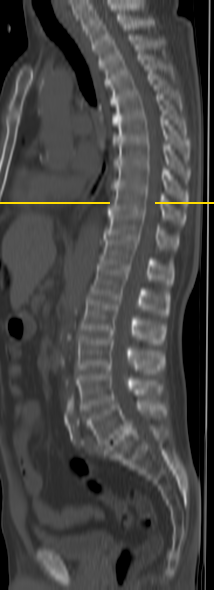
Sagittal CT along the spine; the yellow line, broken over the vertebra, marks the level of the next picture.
Level: T10.
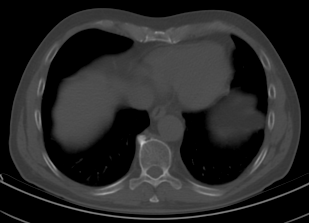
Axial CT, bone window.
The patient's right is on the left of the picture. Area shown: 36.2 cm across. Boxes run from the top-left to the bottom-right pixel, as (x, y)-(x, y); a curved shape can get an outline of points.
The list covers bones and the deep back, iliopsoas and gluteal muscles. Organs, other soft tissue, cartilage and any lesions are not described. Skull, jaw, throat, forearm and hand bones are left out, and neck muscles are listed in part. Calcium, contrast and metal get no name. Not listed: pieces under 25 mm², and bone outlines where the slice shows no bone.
Part of T9 at (150, 196)-(157, 201). The T10 vertebra is at (129, 138)-(180, 189). The left rib 6 is at (261, 54)-(270, 70). Left rib 7: (268, 85)-(275, 99). Left rib 8: (268, 113)-(273, 130). Left rib 9 at (250, 150)-(266, 173). The left rib 10 is at (188, 181)-(219, 195). Right rib 6 at (45, 46)-(56, 63). Right rib 7 at (37, 79)-(43, 96). The right rib 8 is at (35, 111)-(40, 130). Right rib 9 at (43, 154)-(59, 176). The right rib 10 is at (95, 179)-(123, 194). Sternum at (143, 31)-(172, 42). The left paraspinal muscles are at (158, 184)-(197, 201). Right paraspinal muscles at (117, 185)-(150, 201).